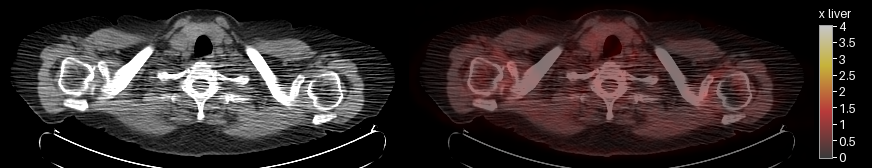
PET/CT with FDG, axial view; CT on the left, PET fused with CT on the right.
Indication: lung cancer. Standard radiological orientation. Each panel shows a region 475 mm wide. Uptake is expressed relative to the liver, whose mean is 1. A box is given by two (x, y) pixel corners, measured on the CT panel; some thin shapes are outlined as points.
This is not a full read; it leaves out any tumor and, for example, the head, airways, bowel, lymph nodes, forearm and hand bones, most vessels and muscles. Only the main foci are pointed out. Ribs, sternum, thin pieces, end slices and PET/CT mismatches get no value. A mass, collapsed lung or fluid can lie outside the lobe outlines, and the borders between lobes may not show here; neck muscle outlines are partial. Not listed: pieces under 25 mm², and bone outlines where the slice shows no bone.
Level of the thoracic inlet.
| Structure | Location | Uptake |
|---|---|---|
| left thyroid lobe | (203, 25)-(223, 44) | - |
| right thyroid lobe | (185, 25)-(202, 47) | - |
| left deep back muscles | (206, 98)-(225, 120) | mean uptake 0.3 times the liver's |
| right deep back muscles | (172, 94)-(195, 117) | mean uptake 0.4 times the liver's |
| left clavicle | outline (250, 50) (261, 57) (282, 90) (287, 91) (290, 97) (305, 102) (308, 107) (290, 107) (279, 101) (251, 58) | - |
| right clavicle | outline (146, 49) (150, 51) (149, 54) (122, 89) (111, 95) (91, 92) (93, 85) (100, 86) (108, 82) | - |
| left humerus | (307, 72)-(342, 110) | mean uptake 0.3 times the liver's |
| right humerus | (59, 57)-(93, 96) | mean uptake 0.5 times the liver's |
| left scapula | (313, 109)-(334, 123) and (288, 77)-(302, 100) | - |
| right scapula | outline (90, 83) (94, 84) (90, 92) (80, 96) (86, 102) (84, 109) (75, 108) (65, 103) (69, 96) (80, 96) and (99, 62)-(110, 83) | - |
| vertebrae (parts of three levels) | (193, 62)-(208, 67) and outline (192, 70) (210, 70) (220, 87) (203, 103) (201, 119) (198, 119) (196, 101) (180, 87) (180, 83) and (171, 95)-(177, 100) and (220, 96)-(228, 102) | - |
| right ribs | (157, 71)-(184, 80) and (159, 94)-(170, 98) | - |
| left ribs | (218, 74)-(228, 79) and (233, 75)-(248, 85) and (228, 93)-(248, 100) | - |